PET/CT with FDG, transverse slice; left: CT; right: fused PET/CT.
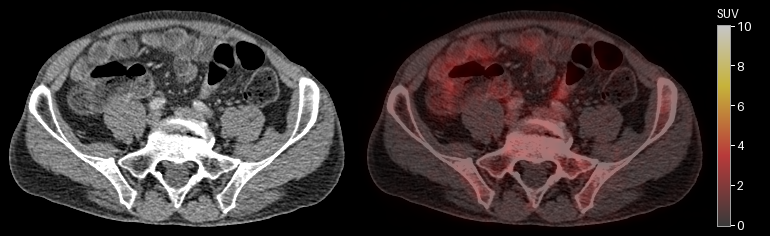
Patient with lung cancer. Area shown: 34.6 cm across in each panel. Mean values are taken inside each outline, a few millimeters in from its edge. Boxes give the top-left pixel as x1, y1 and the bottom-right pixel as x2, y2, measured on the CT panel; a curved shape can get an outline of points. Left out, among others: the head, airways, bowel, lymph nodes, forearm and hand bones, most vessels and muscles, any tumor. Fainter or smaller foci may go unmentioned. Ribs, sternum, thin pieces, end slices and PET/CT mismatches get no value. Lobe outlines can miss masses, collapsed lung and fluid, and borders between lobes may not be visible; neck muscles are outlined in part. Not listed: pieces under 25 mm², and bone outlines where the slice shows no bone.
Pelvis.
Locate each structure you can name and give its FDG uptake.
Anatomy and uptake:
Left iliac artery: x1=193 y1=101 x2=213 y2=117
Right iliac artery: x1=150 y1=98 x2=164 y2=109
Left iliac vein: x1=176 y1=107 x2=204 y2=121
Right iliac vein: x1=147 y1=110 x2=159 y2=124
Left paraspinal muscles: x1=184 y1=189 x2=216 y2=220; mean SUV 0.4
Right paraspinal muscles: x1=137 y1=184 x2=169 y2=217; mean SUV 0.6
Left gluteus maximus: x1=239 y1=192 x2=281 y2=211; mean SUV 0.4
Right gluteus maximus: x1=87 y1=192 x2=115 y2=208
Left gluteus medius: outline 324,109 332,116 332,134 323,160 300,177 245,197 245,187 257,175 311,134; mean SUV 0.4
Right gluteus medius: outline 30,118 73,158 104,176 112,184 113,192 74,180 37,161 28,151 25,140; mean SUV 0.4
Left iliopsoas muscle: x1=220 y1=93 x2=298 y2=158; mean SUV 0.6
Right psoas muscle: x1=105 y1=102 x2=144 y2=138; mean SUV 0.7
Right iliacus muscle: outline 63,124 66,124 85,144 107,142 113,147 113,151 107,155 100,155 79,148 71,140; mean SUV 0.7
Left iliac bone: outline 301,76 312,79 318,89 315,121 300,138 248,178 236,195 235,205 226,212 222,211 217,195 224,191 240,162 258,162 267,158 293,134 299,114; mean SUV 1.3
Right iliac bone: outline 40,84 50,90 53,114 73,145 87,155 113,159 127,185 136,192 130,208 120,201 116,187 106,175 74,154 30,111 31,95; mean SUV 1.0
Sacrum: outline 156,130 168,135 178,133 206,139 212,144 210,149 213,152 239,159 239,163 215,178 200,178 187,190 183,200 173,200 152,172 136,177 119,165 119,159 146,147 148,136; mean SUV 1.5
Vertebra: x1=173 y1=119 x2=203 y2=134